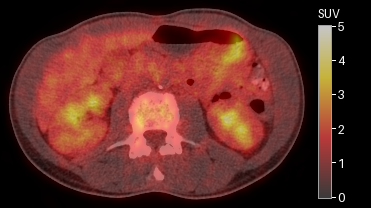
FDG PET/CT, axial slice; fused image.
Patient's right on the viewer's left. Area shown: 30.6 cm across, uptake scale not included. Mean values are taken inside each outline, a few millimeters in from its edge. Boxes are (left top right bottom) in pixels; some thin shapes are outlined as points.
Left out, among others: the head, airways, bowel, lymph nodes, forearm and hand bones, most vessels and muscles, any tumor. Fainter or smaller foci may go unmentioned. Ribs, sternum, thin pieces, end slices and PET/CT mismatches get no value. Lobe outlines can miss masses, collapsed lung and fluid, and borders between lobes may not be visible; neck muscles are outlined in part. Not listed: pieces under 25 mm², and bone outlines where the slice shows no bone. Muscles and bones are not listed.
The slice passes through the abdomen.
Structures:
- Gallbladder: (102 48 129 70); SUVmean 1.9, similar to the liver
- Left kidney: (210 102 259 146); SUVmean 2.8, above the liver
- Right kidney: (49 88 109 152); SUVmean 2.5, above the liver
- Liver: outline 119,22 145,22 156,27 149,38 130,49 116,47 106,53 92,83 77,89 53,114 47,126 40,126 33,81 40,56 76,34; SUVmean 1.8
- Pancreas: (133 51 156 67); SUVmean 1.9, similar to the liver
- Stomach: (150 25 249 57); SUVmean 1.4, below the liver
- Aorta: (153 71 172 86); SUVmean 1.6, similar to the liver
- Inferior vena cava: (131 76 145 86)
Increased uptake in or close to the left kidney lies at (224 117 229 122); peak SUV 4.3 in this picture.